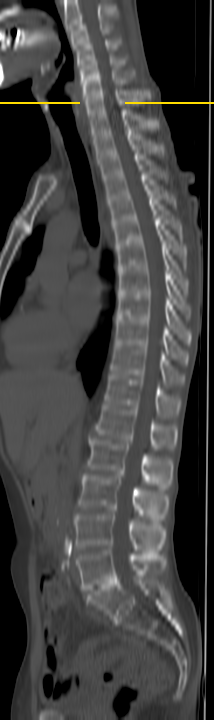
Sagittal CT along the spine; the yellow line, broken over the vertebra, marks the level of the next picture.
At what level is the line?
The slice is at C7.
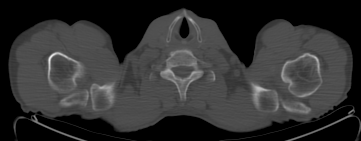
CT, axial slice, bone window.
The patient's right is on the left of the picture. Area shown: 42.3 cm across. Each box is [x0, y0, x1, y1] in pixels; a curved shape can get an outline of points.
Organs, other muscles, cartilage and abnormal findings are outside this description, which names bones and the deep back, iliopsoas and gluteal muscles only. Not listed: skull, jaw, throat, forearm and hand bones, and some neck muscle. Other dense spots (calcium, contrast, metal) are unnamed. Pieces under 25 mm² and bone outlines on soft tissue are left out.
C7 vertebra: outline 179,50 187,50 197,59 209,64 203,66 196,62 197,69 203,72 188,84 184,100 180,99 176,85 162,77 160,71 153,67 160,65 164,70 165,61 171,52. Part of T1: [207, 71, 214, 81]. Left clavicle at [250, 82, 278, 110]. The right clavicle is at [90, 82, 115, 108]. Left humerus at [281, 53, 321, 97]. The right humerus is at [47, 51, 84, 94]. The left scapula is at [281, 100, 309, 113]. Right scapula: [60, 87, 88, 106]. Left deep back muscles (part): [189, 83, 208, 105]. Right deep back muscles (part): [151, 82, 175, 103].